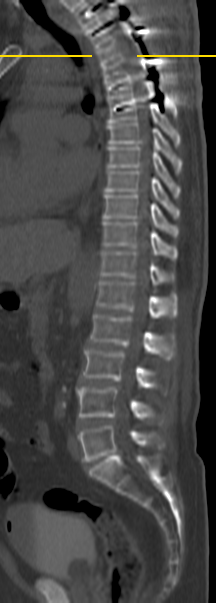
The yellow line on this side view shows where the following axial slice lies.
Level: T3.
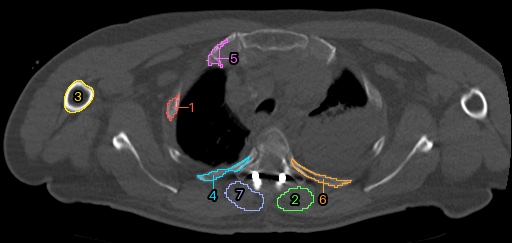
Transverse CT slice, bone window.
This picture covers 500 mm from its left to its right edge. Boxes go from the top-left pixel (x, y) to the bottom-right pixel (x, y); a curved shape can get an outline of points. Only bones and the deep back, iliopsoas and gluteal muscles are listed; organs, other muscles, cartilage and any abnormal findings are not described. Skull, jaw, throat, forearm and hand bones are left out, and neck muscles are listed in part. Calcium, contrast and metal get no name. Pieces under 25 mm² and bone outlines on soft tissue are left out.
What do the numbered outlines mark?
1: right rib
2: left deep back muscles
3: right humerus
4: right rib
5: right rib
6: left rib
7: right deep back muscles
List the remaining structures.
T3 vertebra: (258, 128) to (289, 156)
Part of T4: (281, 157) to (294, 173) and (242, 154) to (263, 170)
Sternum: (240, 29) to (307, 50)
Right clavicle: (241, 54) to (246, 62)
Left humerus: (460, 87) to (487, 119)
Left scapula: outline (423, 134) (432, 139) (432, 145) (427, 152) (413, 154) (392, 177) (369, 190) (366, 189) (394, 171)
Right scapula: outline (121, 130) (127, 134) (145, 169) (156, 179) (176, 188) (175, 193) (153, 181) (140, 168) (131, 152) (115, 148) (113, 136)
Right rib: (169, 148) to (180, 162)
Left ribs: (320, 40) to (334, 63) and (365, 78) to (380, 107) and (372, 137) to (384, 156)